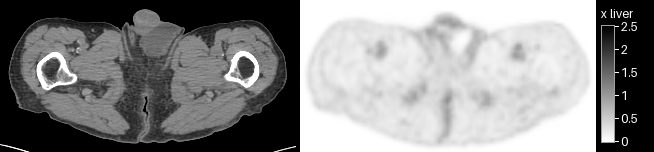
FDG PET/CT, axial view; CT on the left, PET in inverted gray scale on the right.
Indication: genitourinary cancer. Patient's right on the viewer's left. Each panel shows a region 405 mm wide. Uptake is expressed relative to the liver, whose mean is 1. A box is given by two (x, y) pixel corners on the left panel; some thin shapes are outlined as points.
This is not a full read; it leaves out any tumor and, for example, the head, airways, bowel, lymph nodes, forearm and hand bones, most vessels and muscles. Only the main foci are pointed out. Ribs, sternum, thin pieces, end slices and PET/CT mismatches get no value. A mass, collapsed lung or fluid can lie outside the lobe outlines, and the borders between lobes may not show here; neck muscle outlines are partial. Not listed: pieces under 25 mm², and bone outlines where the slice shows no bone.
Upper thighs.
Left gluteus maximus (165, 92)-(245, 132): mean uptake 0.3 times the liver's. The right gluteus maximus is at (44, 94)-(125, 131), mean uptake 0.3 times the liver's. Left femur (224, 50)-(258, 87): mean uptake 0.2 times the liver's. Right femur, (37, 52)-(76, 89), mean uptake 0.2 times the liver's.